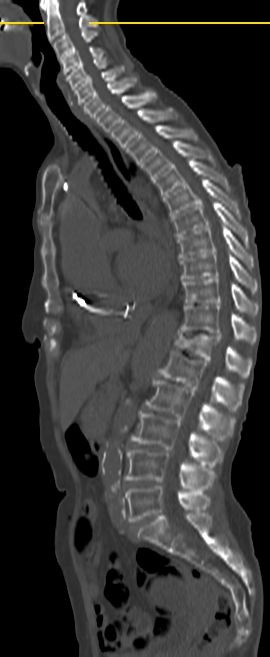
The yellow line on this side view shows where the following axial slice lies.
The line crosses the C2 vertebral body.
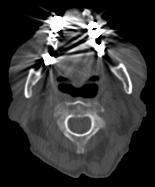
Transverse CT slice, bone window.
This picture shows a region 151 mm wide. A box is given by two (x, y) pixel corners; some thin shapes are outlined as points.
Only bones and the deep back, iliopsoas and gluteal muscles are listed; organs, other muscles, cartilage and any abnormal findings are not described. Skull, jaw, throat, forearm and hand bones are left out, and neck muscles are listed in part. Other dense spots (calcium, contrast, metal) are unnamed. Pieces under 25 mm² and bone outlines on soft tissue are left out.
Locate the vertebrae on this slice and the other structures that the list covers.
[{"structure": "C2 vertebra", "location": "(53, 101)-(105, 152)"}]